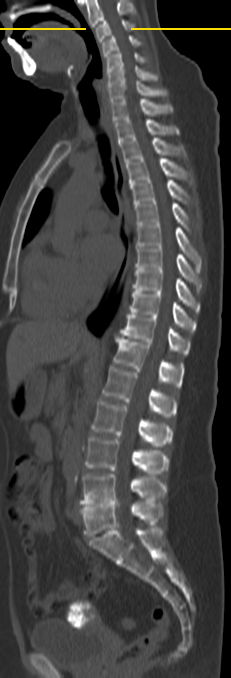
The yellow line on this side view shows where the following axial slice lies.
The slice is at C3.
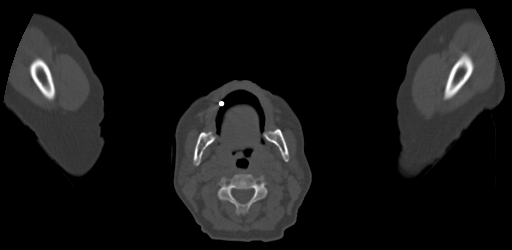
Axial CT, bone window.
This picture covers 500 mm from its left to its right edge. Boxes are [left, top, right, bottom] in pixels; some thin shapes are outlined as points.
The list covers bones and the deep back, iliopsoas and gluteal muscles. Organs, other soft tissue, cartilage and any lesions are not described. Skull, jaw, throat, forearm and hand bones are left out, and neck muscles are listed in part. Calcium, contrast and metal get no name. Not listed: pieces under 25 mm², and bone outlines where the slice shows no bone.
On this slice:
C3 vertebra: [218, 175, 267, 214]
Left humerus: [443, 52, 474, 100]
Right humerus: [29, 57, 55, 101]